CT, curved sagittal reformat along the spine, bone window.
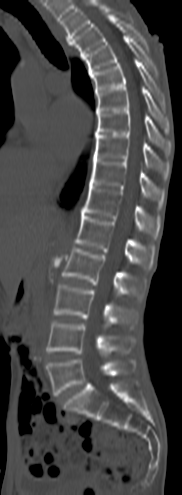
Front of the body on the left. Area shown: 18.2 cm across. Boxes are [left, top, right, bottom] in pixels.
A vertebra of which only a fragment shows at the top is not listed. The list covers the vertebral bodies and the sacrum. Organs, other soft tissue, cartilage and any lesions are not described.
Vertebral levels from the top down:
- T3: [50, 0, 71, 16] (only partly shown)
- T4: [63, 11, 87, 34]
- T5: [73, 27, 102, 51]
- T6: [84, 46, 113, 69]
- T7: [92, 68, 124, 89]
- T8: [98, 87, 128, 110]
- T9: [98, 111, 129, 134]
- T10: [95, 135, 128, 158]
- T11: [90, 162, 125, 185]
- T12: [84, 189, 121, 215]
- L1: [77, 216, 113, 248]
- L2: [65, 249, 103, 281]
- L3: [54, 285, 92, 315]
- L4: [48, 323, 83, 351]
- L5: [48, 360, 83, 392]
- Sacrum and coccyx: [64, 381, 158, 485]